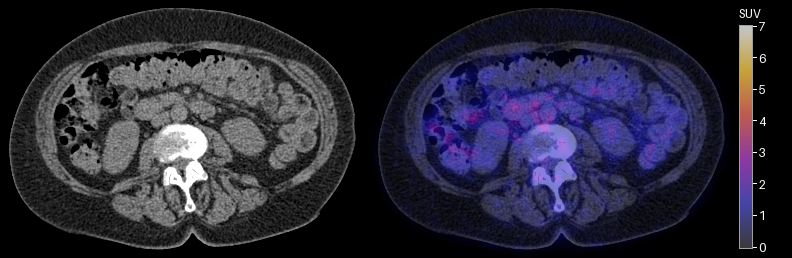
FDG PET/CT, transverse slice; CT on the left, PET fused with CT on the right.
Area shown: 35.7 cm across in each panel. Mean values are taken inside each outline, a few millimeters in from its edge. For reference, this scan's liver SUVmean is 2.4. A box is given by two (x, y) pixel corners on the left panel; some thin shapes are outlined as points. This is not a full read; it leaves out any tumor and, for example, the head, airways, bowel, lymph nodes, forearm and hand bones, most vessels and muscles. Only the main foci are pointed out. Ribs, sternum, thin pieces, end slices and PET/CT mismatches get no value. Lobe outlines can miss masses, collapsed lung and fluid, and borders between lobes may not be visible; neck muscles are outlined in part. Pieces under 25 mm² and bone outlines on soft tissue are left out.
Abdomen.
The left kidney is at (221, 117)-(265, 155). The right kidney is at (103, 120)-(139, 173). Pancreas at (161, 93)-(176, 96). Aorta, (171, 105)-(186, 121), SUVmean 1.9, below the liver. The inferior vena cava is at (152, 113)-(168, 125). Left deep back muscles, (195, 177)-(259, 221), SUVmean 0.6. Right deep back muscles, (117, 186)-(180, 224), SUVmean 0.6. Left psoas (206, 129)-(230, 162): SUVmean 0.7. Right psoas, (138, 139)-(153, 173), SUVmean 0.8. Vertebrae (parts of two levels): (161, 125)-(206, 179) and (163, 166)-(176, 185) and outline (189, 169) (199, 177) (188, 186) (188, 195) (194, 203) (194, 209) (190, 212) (186, 210) (186, 191) (179, 184) (171, 182) (172, 174) (176, 173) (182, 184) (186, 183).